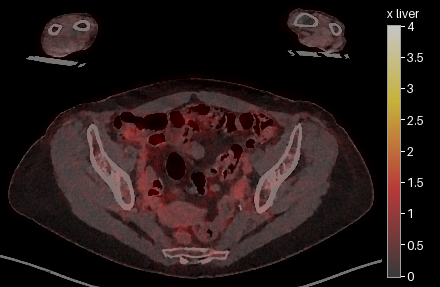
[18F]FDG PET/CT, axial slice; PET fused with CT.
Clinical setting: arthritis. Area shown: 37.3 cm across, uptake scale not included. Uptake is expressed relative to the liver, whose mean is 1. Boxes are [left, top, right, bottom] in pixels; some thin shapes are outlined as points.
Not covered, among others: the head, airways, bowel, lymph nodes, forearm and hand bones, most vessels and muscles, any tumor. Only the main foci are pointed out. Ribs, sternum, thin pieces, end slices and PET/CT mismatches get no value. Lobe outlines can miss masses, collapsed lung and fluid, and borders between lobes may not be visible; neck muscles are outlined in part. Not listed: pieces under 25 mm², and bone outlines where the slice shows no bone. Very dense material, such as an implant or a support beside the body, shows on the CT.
The slice passes through the pelvis.
The left external iliac artery is at [243, 153, 250, 161]. Right external iliac artery at [138, 148, 145, 158]. Left external iliac vein at [243, 160, 251, 172]. The right external iliac vein is at [137, 157, 145, 170]. The left gluteus maximus is at outline 317,190 322,191 319,204 307,218 251,252 234,255 238,245 247,237 265,228, about 0.2 x liver. The right gluteus maximus is at outline 67,191 88,200 153,242 159,248 162,260 155,260 87,223 70,206, about 0.2 x liver. Left gluteus medius outline 318,130 327,134 333,144 327,175 316,189 280,212 274,212 281,196 311,163: about 0.2 x liver. Right gluteus medius outline 61,130 71,133 73,155 79,169 114,209 88,196 63,189 54,158 54,140: about 0.2 x liver. The left gluteus minimus is at outline 308,128 316,131 310,163 287,189 280,190 281,182 300,164 301,139, about 0.2 x liver. Right gluteus minimus, outline 78,127 82,128 85,137 89,163 109,188 109,195 81,166 75,150 75,130, about 0.2 x liver. The left iliopsoas muscle is at outline 291,122 294,126 280,155 266,169 257,169 252,164 251,154 257,148 273,144, about 0.2 x liver. Right iliopsoas muscle, outline 95,120 99,120 118,144 133,148 134,161 130,169 118,166 106,152, about 0.3 x liver. The left iliac bone is at outline 298,124 303,131 297,165 281,182 269,208 258,212 255,193 259,179 284,154, about 0.4 x liver. Right iliac bone outline 89,124 94,124 97,129 106,155 128,175 134,195 131,209 119,206 110,187 93,168 87,140: about 0.4 x liver. The sacrum is at [162, 248, 227, 263], about 0.4 x liver.